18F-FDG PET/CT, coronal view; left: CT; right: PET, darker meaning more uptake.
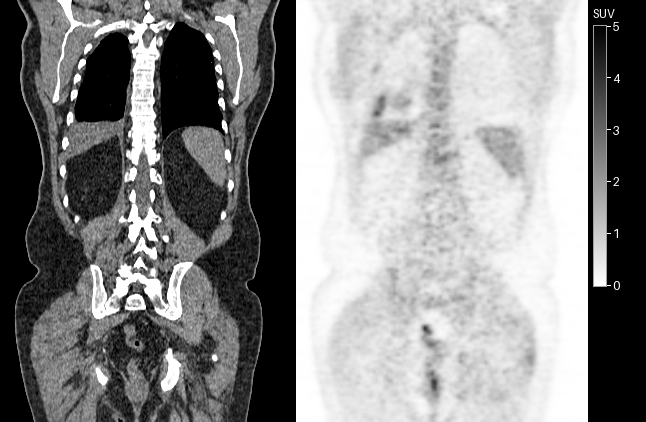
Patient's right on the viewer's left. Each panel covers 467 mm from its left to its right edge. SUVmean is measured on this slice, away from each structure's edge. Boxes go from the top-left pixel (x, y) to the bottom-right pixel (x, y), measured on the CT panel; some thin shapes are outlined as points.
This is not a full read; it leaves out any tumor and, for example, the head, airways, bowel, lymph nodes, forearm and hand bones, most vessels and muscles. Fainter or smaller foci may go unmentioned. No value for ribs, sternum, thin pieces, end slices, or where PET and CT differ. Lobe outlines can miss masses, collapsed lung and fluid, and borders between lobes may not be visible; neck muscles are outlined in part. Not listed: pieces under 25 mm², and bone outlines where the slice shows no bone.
The plane lies in the back part of the trunk.
Outlined structures:
Liver: (67, 124) to (114, 157); SUVmean 1.8
Left lower lobe: (160, 36) to (222, 138); SUVmean 0.4
Right lower lobe: (75, 71) to (128, 121); SUVmean 0.9 outside the foci
Left upper lobe: (170, 23) to (207, 44)
Right upper lobe: (86, 34) to (129, 80); SUVmean 0.5
Spleen: (181, 128) to (224, 185); SUVmean 1.6
Left deep back muscles: (150, 0) to (168, 20) and (148, 246) to (175, 267); SUVmean 0.9
Right deep back muscles: (98, 234) to (131, 280) and (125, 0) to (144, 22); SUVmean 0.8
Left gluteus maximus: (208, 319) to (236, 415); SUVmean 1.0
Right gluteus maximus: (34, 291) to (81, 421); SUVmean 0.7
Left gluteus medius: (181, 268) to (220, 335); SUVmean 0.8
Right gluteus medius: (77, 268) to (92, 307); SUVmean 0.8
Left ilium: (164, 263) to (191, 320); SUVmean 1.2
Left hip bone: (161, 349) to (180, 391); SUVmean 1.0
Right ilium: (90, 264) to (105, 318); SUVmean 1.3
Right ischium: (96, 368) to (107, 383)
Sacrum: (105, 281) to (127, 314) and (144, 285) to (166, 316) and (125, 294) to (144, 308); SUVmean 1.3
Left femur: (213, 354) to (216, 359)
Left scapula: outline (226, 13) (231, 13) (233, 17) (242, 68) (238, 84) (238, 97) (235, 104) (233, 98) (235, 97) (239, 78) (236, 41) (229, 26) (225, 23) (217, 22) (215, 18) (216, 15) (225, 15); SUVmean 0.6
Right scapula: outline (57, 0) (70, 0) (72, 18) (79, 23) (91, 24) (96, 19) (100, 22) (94, 27) (76, 25) (72, 31) (68, 32) (63, 47) (63, 57) (58, 66) (58, 98) (54, 102) (57, 66) (62, 52) (62, 43) (70, 27) (64, 9); SUVmean 0.7
Vertebrae (parts of 17 levels): (145, 2) to (149, 8) and (143, 13) to (152, 22) and (126, 21) to (146, 33) and (150, 21) to (166, 31) and (136, 34) to (156, 53) and (134, 54) to (154, 70) and (133, 69) to (152, 85) and (131, 84) to (152, 100) and (130, 99) to (154, 115) and (132, 116) to (155, 130) and (132, 133) to (154, 147) and (132, 148) to (139, 162) and (146, 148) to (155, 164) and (130, 167) to (135, 179) and (150, 169) to (154, 179) and (129, 189) to (135, 202) and (150, 189) to (154, 200) and outline (132, 204) (135, 204) (136, 217) (142, 221) (148, 215) (148, 208) (151, 208) (154, 215) (160, 218) (158, 222) (155, 220) (150, 221) (149, 239) (144, 227) (140, 226) (133, 241) (132, 225) (134, 221) (128, 220) and (119, 216) to (124, 222) and (128, 225) to (131, 239) and (150, 229) to (156, 239) and outline (141, 236) (143, 238) (145, 247) (148, 249) (154, 249) (152, 258) (150, 258) (150, 253) (146, 252) (143, 248) (134, 252) (134, 249) (138, 245) and (162, 236) to (168, 241) and (153, 249) to (156, 258) and (134, 257) to (143, 267) and (150, 270) to (154, 275) and (119, 274) to (157, 290); SUVmean 1.7
Right ribs: outline (114, 23) (124, 23) (125, 25) (123, 27) (117, 27) (116, 29) (109, 29) (108, 31) (104, 31) (95, 37) (95, 34) (103, 26) and (128, 34) to (135, 42) and (85, 45) to (90, 53) and (132, 49) to (135, 57) and (78, 60) to (85, 68) and (73, 75) to (79, 83) and (70, 90) to (76, 100) and (67, 113) to (72, 125) and (62, 139) to (67, 147) and (126, 150) to (129, 158) and (60, 165) to (64, 175) and (125, 173) to (129, 181) and (64, 195) to (67, 205) and (75, 216) to (78, 220)
Left ribs: (166, 23) to (173, 29) and (206, 34) to (212, 42) and (157, 38) to (161, 46) and (213, 51) to (219, 59) and (216, 66) to (220, 74) and (217, 81) to (222, 89) and (218, 98) to (224, 110) and (222, 120) to (226, 132) and (225, 150) to (229, 160) and (156, 154) to (158, 160) and (155, 174) to (160, 183) and (228, 180) to (232, 188) and (221, 210) to (224, 218)
Focal uptake in the right lower lobe, at (78, 111) to (83, 113): peak SUV 3.4 in this picture. A focus of increased uptake lies in the right lower lobe, at (83, 98) to (87, 108); peak SUV 2.9 in this picture.